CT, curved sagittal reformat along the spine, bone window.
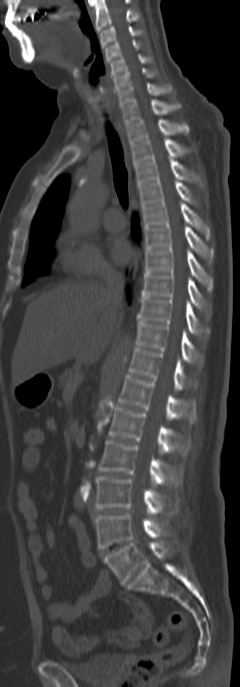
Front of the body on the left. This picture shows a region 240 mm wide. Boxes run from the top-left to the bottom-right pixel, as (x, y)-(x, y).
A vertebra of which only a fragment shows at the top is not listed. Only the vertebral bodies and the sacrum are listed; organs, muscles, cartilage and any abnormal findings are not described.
The C2 vertebra is at (94, 0)-(111, 29) (only partly shown). C3: (100, 30)-(116, 42). The C4 vertebra is at (106, 45)-(119, 57). C5: (110, 60)-(125, 73). C6: (113, 75)-(129, 86). The C7 vertebra is at (118, 90)-(134, 101). T1: (123, 105)-(139, 121). T2: (127, 123)-(145, 140). T3 at (132, 143)-(151, 161). T4 at (137, 162)-(158, 182). T5 at (140, 183)-(162, 203). The T6 vertebra is at (143, 205)-(167, 224). The T7 vertebra is at (145, 228)-(170, 248). The T8 vertebra is at (145, 252)-(173, 271). The T9 vertebra is at (143, 276)-(173, 296). T10: (140, 300)-(172, 320). The T11 vertebra is at (137, 324)-(167, 347). The T12 vertebra is at (130, 350)-(161, 375). L1 at (120, 378)-(151, 405). The L2 vertebra is at (110, 408)-(144, 437). The L3 vertebra is at (100, 441)-(137, 470). L4 at (96, 477)-(131, 506). L5 at (97, 516)-(131, 546). Sacrum and coccyx at (103, 540)-(211, 677).